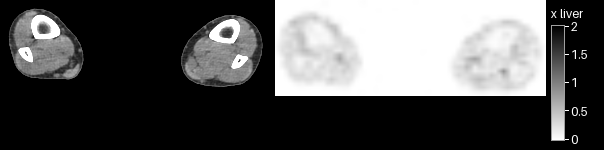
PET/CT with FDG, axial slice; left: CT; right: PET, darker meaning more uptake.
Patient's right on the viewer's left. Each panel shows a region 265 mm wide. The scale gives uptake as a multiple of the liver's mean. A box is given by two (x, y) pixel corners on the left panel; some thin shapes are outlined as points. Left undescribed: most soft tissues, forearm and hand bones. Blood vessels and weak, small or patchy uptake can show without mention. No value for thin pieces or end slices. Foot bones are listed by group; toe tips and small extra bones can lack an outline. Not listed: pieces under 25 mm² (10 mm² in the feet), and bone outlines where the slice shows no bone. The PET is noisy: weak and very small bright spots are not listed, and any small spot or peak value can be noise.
The slice passes through the lower legs.
Left fibula: (232, 54)-(247, 68). Right fibula at (19, 47)-(32, 61). Left tibia, (209, 19)-(239, 43), about 0.1 x liver. Right tibia (31, 15)-(59, 39): about 0.1 x liver.